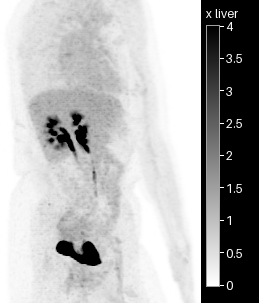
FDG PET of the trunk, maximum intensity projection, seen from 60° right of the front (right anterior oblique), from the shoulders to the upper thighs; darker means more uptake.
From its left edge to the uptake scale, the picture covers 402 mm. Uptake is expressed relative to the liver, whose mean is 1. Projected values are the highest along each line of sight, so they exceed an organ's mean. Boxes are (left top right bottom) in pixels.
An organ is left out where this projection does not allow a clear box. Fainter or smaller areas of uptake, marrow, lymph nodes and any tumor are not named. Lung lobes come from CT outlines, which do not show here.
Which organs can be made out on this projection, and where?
Liver (26 83 125 165): projected value about 1.2 x the liver's mean. Left kidney, (62 100 99 154), peak above 4 times the liver's mean, the top of the scale. The right kidney is at (36 107 75 155), peak above 4 times the liver's mean, the top of the scale. Urinary bladder, (66 241 105 266), peak above 4 times the liver's mean, the top of the scale.
There is also increased uptake at (55 239 75 255) and (82 239 91 244) on this projection (brightest of these: peak above 4 times the liver's mean, the top of the scale).